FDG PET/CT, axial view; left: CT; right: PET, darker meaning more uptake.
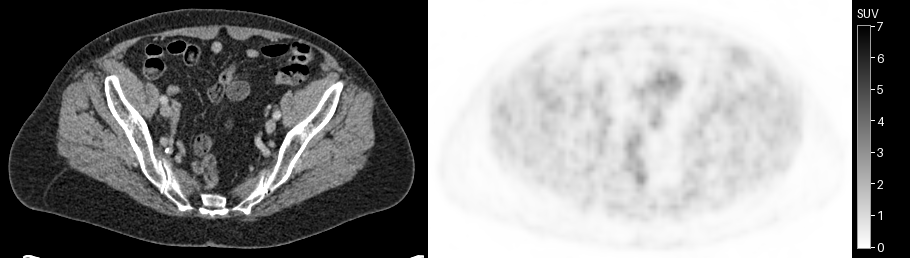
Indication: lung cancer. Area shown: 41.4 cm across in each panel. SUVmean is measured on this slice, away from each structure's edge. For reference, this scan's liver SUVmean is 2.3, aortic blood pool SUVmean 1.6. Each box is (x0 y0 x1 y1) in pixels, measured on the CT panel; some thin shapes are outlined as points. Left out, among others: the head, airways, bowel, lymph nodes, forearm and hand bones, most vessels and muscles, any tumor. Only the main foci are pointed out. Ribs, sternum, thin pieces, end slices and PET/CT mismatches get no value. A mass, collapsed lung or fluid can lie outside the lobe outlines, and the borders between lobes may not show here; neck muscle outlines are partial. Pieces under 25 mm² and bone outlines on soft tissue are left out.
Pelvis.
| Structure | Location | Uptake |
|---|---|---|
| left iliac artery | (272 109 281 119) | - |
| right external iliac artery | (160 96 167 104) | - |
| left iliac vein | (265 119 276 133) | - |
| right iliac vein | (160 105 171 116) | - |
| left gluteus maximus | outline 349,159 362,160 361,168 351,178 267,215 257,213 257,206 284,193 308,172 | SUVmean about 0.8 |
| right gluteus maximus | outline 62,140 96,149 117,160 162,194 173,205 173,210 160,212 75,167 66,161 58,147 | SUVmean about 0.8 |
| left gluteus medius | (303 96 371 167) | SUVmean about 1.0 |
| right gluteus medius | (60 83 131 159) | SUVmean about 1.1 |
| left gluteus minimus | outline 346,88 355,89 356,98 341,124 311,144 312,137 336,113 340,94 | SUVmean about 1.0 |
| right gluteus minimus | outline 89,77 101,83 105,104 121,125 124,139 115,135 95,110 86,84 | SUVmean about 0.9 |
| left iliopsoas | (280 72 336 125) | SUVmean about 1.2 |
| right iliopsoas | (103 62 158 115) | SUVmean about 1.0 |
| left ilium | outline 339,82 342,87 330,119 308,140 287,179 273,190 266,190 265,180 277,164 286,134 317,107 326,89 | SUVmean about 0.9 |
| right ilium | outline 109,76 116,77 125,99 144,120 154,158 161,160 164,169 164,185 159,187 145,175 125,129 109,108 105,90 105,80 | SUVmean about 1.1 |
| sacrum | outline 165,163 178,183 182,195 193,208 180,210 166,195 163,188 168,179 and (199 194 230 215) and outline 262,179 262,185 265,188 264,196 251,205 250,212 245,213 238,208 232,210 259,187 | SUVmean about 0.9 |